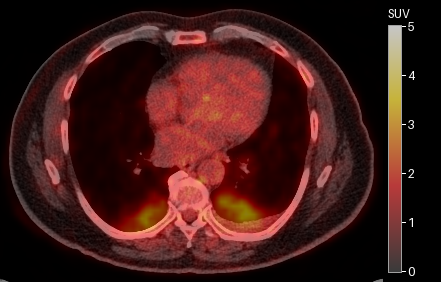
PET/CT with FDG, axial slice; PET fused with CT.
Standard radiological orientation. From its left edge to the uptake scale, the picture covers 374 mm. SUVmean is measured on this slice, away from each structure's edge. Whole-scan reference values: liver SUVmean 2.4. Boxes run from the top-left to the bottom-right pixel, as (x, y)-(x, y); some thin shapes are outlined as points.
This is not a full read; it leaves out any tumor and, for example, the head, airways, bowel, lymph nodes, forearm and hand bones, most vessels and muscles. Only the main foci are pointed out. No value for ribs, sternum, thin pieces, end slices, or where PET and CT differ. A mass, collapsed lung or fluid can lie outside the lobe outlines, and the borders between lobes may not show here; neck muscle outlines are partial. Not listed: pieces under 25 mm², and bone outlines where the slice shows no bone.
Thoracic level.
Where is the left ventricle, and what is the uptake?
At (193, 68)-(261, 134); mean SUV 1.7, below the liver.
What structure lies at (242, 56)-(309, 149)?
Upper lobe of the left lung, mean SUV 0.5, well below the liver.
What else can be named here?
Right atrium: (144, 79)-(179, 124); mean SUV 1.4, below the liver
Heart muscle: outline (240, 59) (266, 70) (270, 79) (270, 100) (266, 114) (249, 135) (228, 140) (224, 135) (243, 127) (259, 106) (262, 97) (259, 75) (252, 69) (240, 67) (230, 73) (218, 94) (210, 98) (197, 95) (222, 68); mean SUV 1.4, below the liver
Right paraspinal muscles: (147, 232)-(184, 252); mean SUV 1.0
Lower lobe of the left lung: (211, 141)-(307, 229); mean SUV 0.8 outside the focus, well below the liver
Left atrium: (157, 118)-(223, 160); mean SUV 1.6, below the liver
Left paraspinal muscles: (194, 233)-(233, 255); mean SUV 1.1
Vertebrae (parts of two levels): (185, 179)-(196, 184) and (193, 182)-(207, 206) and (176, 215)-(184, 224) and (193, 215)-(204, 224) and (179, 225)-(199, 238)
Right ventricle: (173, 52)-(239, 97); mean SUV 1.5, below the liver
Left ribs: (258, 35)-(287, 55) and (297, 62)-(313, 87) and (310, 112)-(316, 141) and outline (305, 170) (307, 178) (300, 200) (286, 221) (269, 237) (227, 239) (220, 236) (204, 216) (210, 207) (214, 219) (234, 233) (252, 235) (263, 232) (287, 211)
Right ribs: (85, 36)-(119, 63) and (65, 76)-(75, 100) and (62, 121)-(67, 154) and outline (77, 192) (105, 224) (119, 232) (143, 232) (165, 217) (170, 204) (175, 215) (151, 236) (114, 237) (103, 231) (87, 214)
Middle lobe of the right lung: (68, 42)-(163, 164); mean SUV 0.3, well below the liver
Right scapula: (45, 160)-(58, 183)
Aorta: (197, 159)-(224, 184) and (182, 107)-(186, 114); mean SUV 1.7, below the liver
Sternum: (172, 31)-(207, 43)
Left scapula: (317, 166)-(330, 186)
Lower lobe of the right lung: (74, 138)-(176, 231); mean SUV 0.8, well below the liver
Focal uptake in the lower lobe of the left lung, at (232, 204)-(254, 219): SUV up to 3.7 here.